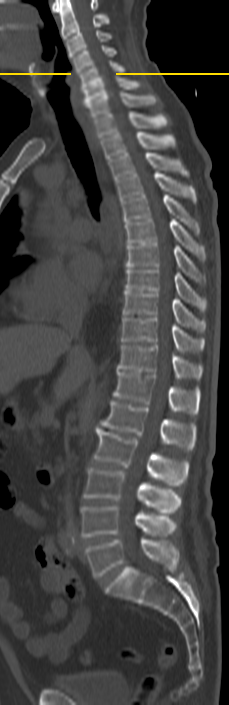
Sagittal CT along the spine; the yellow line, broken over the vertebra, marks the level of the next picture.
The slice is at C5.
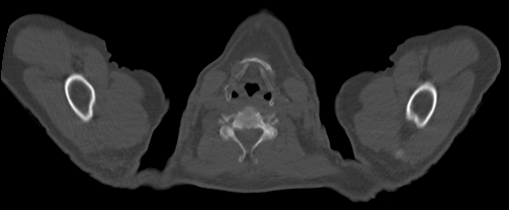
Axial CT, bone window.
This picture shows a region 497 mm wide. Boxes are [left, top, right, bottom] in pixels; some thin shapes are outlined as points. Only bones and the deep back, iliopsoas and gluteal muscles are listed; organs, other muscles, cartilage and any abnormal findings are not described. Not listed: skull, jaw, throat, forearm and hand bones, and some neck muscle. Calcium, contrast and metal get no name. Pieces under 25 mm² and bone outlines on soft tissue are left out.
C5 at outline 246,108 261,116 273,113 270,121 277,119 271,125 277,133 273,138 260,141 251,152 263,130 260,127 234,127 233,133 245,150 242,161 238,161 243,153 240,145 231,136 223,138 224,134 232,132 229,127 234,119 229,118 225,123 218,120 221,114 230,116. Part of C6 at [220, 125, 231, 135]. Left humerus at [406, 80, 437, 127]. Right humerus at [64, 72, 95, 121]. The left paraspinal muscles (part) are at [258, 147, 273, 164]. Right paraspinal muscles (part) at [215, 148, 234, 164].